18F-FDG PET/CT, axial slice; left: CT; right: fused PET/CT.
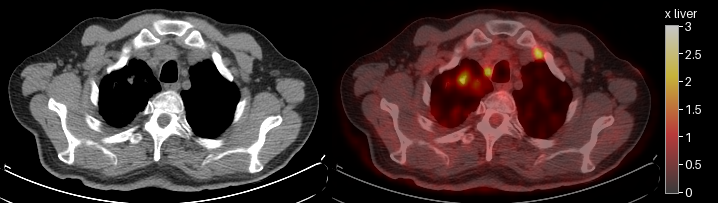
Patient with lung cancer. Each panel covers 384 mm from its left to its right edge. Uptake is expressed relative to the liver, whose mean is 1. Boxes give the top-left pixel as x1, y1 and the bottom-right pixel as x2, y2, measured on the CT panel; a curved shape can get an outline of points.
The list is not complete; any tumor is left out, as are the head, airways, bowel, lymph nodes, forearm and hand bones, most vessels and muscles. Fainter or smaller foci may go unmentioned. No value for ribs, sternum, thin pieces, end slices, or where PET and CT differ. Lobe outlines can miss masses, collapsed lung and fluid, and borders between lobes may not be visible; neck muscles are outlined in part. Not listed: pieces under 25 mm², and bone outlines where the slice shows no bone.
Level of the thoracic inlet.
[{"structure": "left upper lobe", "location": "x1=181 y1=61 x2=239 y2=138", "uptake": "mean uptake 0.4 times the liver's"}, {"structure": "right upper lobe", "location": "x1=99 y1=60 x2=159 y2=126", "uptake": "mean uptake 0.4 times the liver's"}, {"structure": "left deep back muscles", "location": "x1=162 y1=135 x2=185 y2=157", "uptake": "mean uptake 0.5 times the liver's"}, {"structure": "right deep back muscles", "location": "x1=130 y1=133 x2=153 y2=159", "uptake": "mean uptake 0.5 times the liver's"}, {"structure": "left clavicle", "location": "x1=185 y1=30 x2=206 y2=48", "uptake": "mean uptake 0.5 times the liver's"}, {"structure": "right clavicle", "location": "x1=132 y1=29 x2=159 y2=48", "uptake": "mean uptake 0.5 times the liver's"}, {"structure": "left scapula", "location": "outline 277,115 281,121 268,130 258,154 262,167 259,170 250,170 251,156 246,151 229,152 213,158 228,150 248,148 257,139 264,119", "uptake": "mean uptake 0.4 times the liver's"}, {"structure": "right scapula", "location": "outline 50,99 66,107 66,126 76,138 99,143 113,157 95,144 82,142 74,147 71,162 61,159 59,154 67,148 68,142 60,116 49,107"}, {"structure": "sternum", "location": "x1=152 y1=20 x2=193 y2=35"}, {"structure": "vertebrae (parts of three levels)", "location": "x1=153 y1=91 x2=183 y2=112 and outline 156,109 167,110 160,113 155,120 160,129 170,123 172,114 186,134 168,135 159,146 156,160 154,138 145,127 and x1=131 y1=134 x2=140 y2=142", "uptake": "mean uptake 0.7 times the liver's"}, {"structure": "right ribs", "location": "x1=108 y1=57 x2=126 y2=72 and x1=91 y1=83 x2=98 y2=104 and x1=145 y1=103 x2=152 y2=113 and x1=87 y1=116 x2=100 y2=130 and x1=106 y1=129 x2=134 y2=142"}, {"structure": "left ribs", "location": "x1=213 y1=54 x2=232 y2=80 and x1=234 y1=101 x2=244 y2=121 and x1=180 y1=114 x2=190 y2=132 and x1=197 y1=139 x2=220 y2=147"}]
Focal uptake in the chest, left of the midline, next to the left clavicle and the left upper lobe, at x1=202 y1=48 x2=211 y2=58: peak uptake 2.4 times the liver's mean. Focal uptake in the chest, near the midline, next to the right upper lobe, at x1=152 y1=67 x2=159 y2=76: peak uptake 2.3 times the liver's mean. Focal uptake in the right lung field, in or next to the right upper lobe, at x1=125 y1=71 x2=137 y2=85: peak uptake 2.3 times the liver's mean.